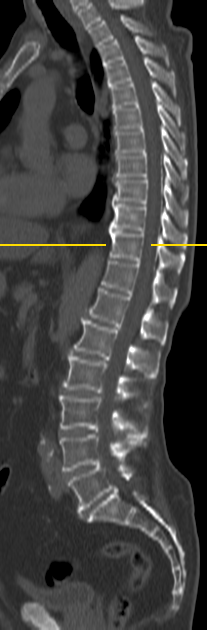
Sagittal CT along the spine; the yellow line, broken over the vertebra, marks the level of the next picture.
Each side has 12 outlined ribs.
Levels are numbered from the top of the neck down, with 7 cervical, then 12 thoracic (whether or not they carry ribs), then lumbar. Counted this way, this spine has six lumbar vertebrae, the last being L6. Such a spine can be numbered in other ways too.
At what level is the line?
The line runs through the body of T11.
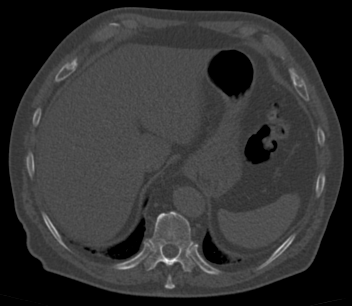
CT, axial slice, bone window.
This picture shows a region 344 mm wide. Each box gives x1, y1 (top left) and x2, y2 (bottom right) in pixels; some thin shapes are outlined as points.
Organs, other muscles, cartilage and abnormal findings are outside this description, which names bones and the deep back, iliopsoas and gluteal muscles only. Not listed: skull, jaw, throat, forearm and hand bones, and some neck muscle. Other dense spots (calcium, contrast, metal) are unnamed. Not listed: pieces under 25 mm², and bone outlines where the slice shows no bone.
Part of T10: x1=165 y1=276 x2=174 y2=288. The T11 vertebra is at x1=144 y1=212 x2=194 y2=272. Left rib 7 at x1=295 y1=79 x2=308 y2=99. Left rib 8: x1=318 y1=126 x2=323 y2=144. Left rib 9: x1=316 y1=172 x2=324 y2=196. Left rib 10: x1=259 y1=234 x2=295 y2=268. The left rib 11 is at outline 193,244 197,245 199,256 208,265 221,271 220,273 205,272 194,262 190,255 190,249. Right rib 7 at x1=56 y1=63 x2=74 y2=81. Right rib 8: x1=33 y1=108 x2=40 y2=124. Right rib 9: x1=27 y1=151 x2=34 y2=176. Right rib 10 at x1=42 y1=212 x2=67 y2=248. The right rib 11 is at outline 147,240 151,249 143,260 129,268 113,267 116,263 123,263 138,255. The left paraspinal muscles are at x1=175 y1=269 x2=224 y2=285. Right paraspinal muscles at x1=115 y1=268 x2=164 y2=284.